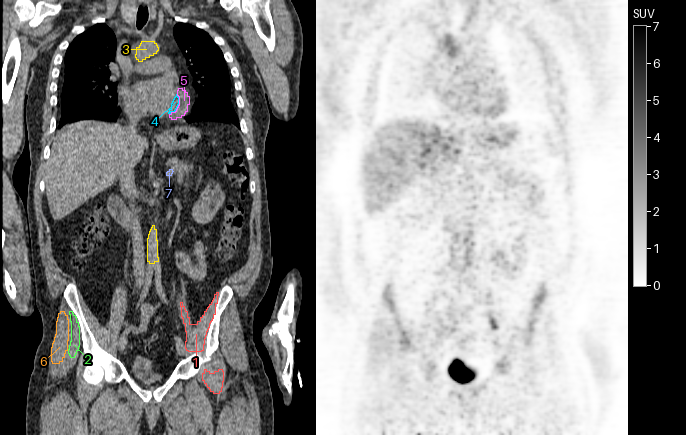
FDG PET/CT, coronal view; CT on the left, PET in inverted gray scale on the right.
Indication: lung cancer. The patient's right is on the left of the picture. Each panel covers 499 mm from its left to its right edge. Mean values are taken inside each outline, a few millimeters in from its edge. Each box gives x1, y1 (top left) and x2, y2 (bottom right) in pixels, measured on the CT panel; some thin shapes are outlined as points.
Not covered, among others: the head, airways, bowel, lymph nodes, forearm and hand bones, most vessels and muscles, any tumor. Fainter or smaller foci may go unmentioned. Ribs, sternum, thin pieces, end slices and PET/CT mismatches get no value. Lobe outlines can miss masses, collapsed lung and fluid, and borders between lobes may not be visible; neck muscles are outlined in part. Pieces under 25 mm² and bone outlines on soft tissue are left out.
The plane lies in the middle of the trunk.
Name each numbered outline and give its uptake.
1: left iliopsoas, SUVmean about 0.8
2: right gluteus minimus, SUVmean about 1.3
3: aorta, SUVmean about 1.7
4: left ventricle
5: myocardium, SUVmean about 2.0
6: right gluteus medius, SUVmean about 1.2
7: portal and splenic vein
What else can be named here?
Urinary bladder: x1=132 y1=358 x2=161 y2=383; peak over SUV 7, where the scale ends
Liver: x1=45 y1=122 x2=143 y2=218; SUVmean about 1.8
Left lower lobe: x1=185 y1=99 x2=239 y2=128; SUVmean about 0.1
Right lower lobe: x1=59 y1=103 x2=119 y2=126; SUVmean about 0.4
Right middle lobe: x1=61 y1=73 x2=116 y2=110; SUVmean about 0.4
Left upper lobe: x1=173 y1=22 x2=229 y2=113; SUVmean about 0.3
Right upper lobe: x1=65 y1=24 x2=115 y2=76; SUVmean about 0.4
Pancreas: x1=169 y1=157 x2=192 y2=183; SUVmean about 1.1
Stomach: x1=157 y1=126 x2=199 y2=149; SUVmean about 1.9
Left thyroid lobe: x1=150 y1=6 x2=154 y2=18
Right thyroid lobe: x1=122 y1=2 x2=135 y2=23; SUVmean about 1.0
Left atrium: x1=135 y1=77 x2=176 y2=113; SUVmean about 1.6
Right atrium: x1=121 y1=86 x2=140 y2=115; SUVmean about 1.1
Left iliac artery: x1=155 y1=274 x2=167 y2=303
Left external iliac artery: x1=173 y1=336 x2=182 y2=340
Right iliac artery: x1=139 y1=274 x2=151 y2=301 and x1=122 y1=330 x2=128 y2=335
Left external iliac or femoral vein: x1=175 y1=341 x2=184 y2=355
Right external iliac vein: x1=117 y1=336 x2=126 y2=351; SUVmean about 1.2
Right common iliac vein: x1=136 y1=277 x2=142 y2=288
Inferior vena cava: outline 124,159 132,159 135,163 132,170 135,194 137,196 134,197 133,203 134,207 137,208 135,213 138,216 140,235 142,236 144,264 142,275 135,275 134,273 132,231 136,228 136,223 131,215 129,199 122,194 119,185 118,169 and x1=126 y1=111 x2=142 y2=141; SUVmean about 1.3
Pulmonary artery: x1=133 y1=56 x2=170 y2=74; SUVmean about 1.4
Left gluteus medius: x1=227 y1=304 x2=243 y2=353; SUVmean about 0.7
Left gluteus minimus: x1=219 y1=313 x2=232 y2=359; SUVmean about 0.6
Right iliopsoas: x1=80 y1=287 x2=125 y2=353 and x1=77 y1=386 x2=95 y2=406; SUVmean about 0.9
Left hip bone: outline 191,354 198,354 201,358 196,372 187,378 177,378 157,402 154,396 155,390 168,380 177,364; SUVmean about 1.6
Left ilium: outline 225,285 228,285 231,289 231,297 218,317 217,348 209,355 206,355 209,328 216,314 216,304 218,303 220,292; SUVmean about 2.1
Right ilium, acetabulum and superior pubic ramus: outline 68,283 73,283 75,287 81,314 97,346 120,362 126,374 136,386 139,386 141,390 150,392 146,402 134,391 128,381 106,380 104,371 102,372 98,366 92,365 84,355 79,319 63,295; SUVmean about 1.6
Right femur: x1=83 y1=364 x2=103 y2=383; SUVmean about 0.8
Left humerus: x1=241 y1=0 x2=274 y2=51; SUVmean about 0.8
Right humerus: x1=2 y1=37 x2=20 y2=102 and x1=15 y1=0 x2=34 y2=21; SUVmean about 0.8
Left scapula: x1=220 y1=0 x2=242 y2=12; SUVmean about 0.8
Right scapula: x1=29 y1=0 x2=59 y2=27; SUVmean about 1.0
Right ribs: x1=92 y1=19 x2=104 y2=23 and x1=72 y1=26 x2=82 y2=33 and x1=60 y1=41 x2=67 y2=50 and x1=54 y1=54 x2=61 y2=65 and x1=52 y1=69 x2=58 y2=76 and x1=51 y1=82 x2=55 y2=91 and x1=51 y1=96 x2=55 y2=104 and x1=49 y1=118 x2=54 y2=130 and x1=44 y1=146 x2=48 y2=156 and x1=40 y1=180 x2=43 y2=190
Left ribs: x1=175 y1=17 x2=187 y2=21 and x1=196 y1=22 x2=207 y2=27 and x1=214 y1=37 x2=223 y2=44 and x1=224 y1=52 x2=231 y2=61 and x1=232 y1=67 x2=237 y2=76 and x1=235 y1=82 x2=240 y2=89 and x1=236 y1=96 x2=242 y2=108 and x1=240 y1=120 x2=246 y2=132 and x1=247 y1=148 x2=251 y2=158 and x1=250 y1=182 x2=254 y2=190
There is a focus of increased uptake in the chest, right of the midline, next to the aorta (peak SUV 3.5 in this picture), at x1=128 y1=36 x2=136 y2=48.
There is increased uptake outside the named organs at x1=175 y1=321 x2=179 y2=327 (peak SUV 4.6 in this picture).